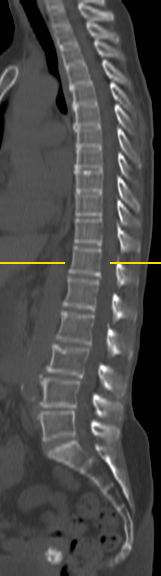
Sagittal CT along the spine; the yellow line, broken over the vertebra, marks the level of the next picture.
The slice is at T12.
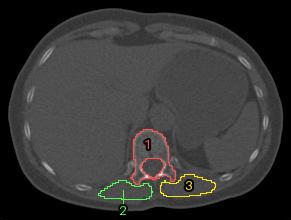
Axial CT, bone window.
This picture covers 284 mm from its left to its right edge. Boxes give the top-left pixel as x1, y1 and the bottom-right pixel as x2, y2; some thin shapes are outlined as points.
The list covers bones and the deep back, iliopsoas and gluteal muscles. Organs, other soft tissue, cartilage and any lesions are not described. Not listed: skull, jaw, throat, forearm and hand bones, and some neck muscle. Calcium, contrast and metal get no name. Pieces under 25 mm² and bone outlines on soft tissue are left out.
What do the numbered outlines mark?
1: T12 vertebra
2: right deep back muscles
3: left deep back muscles
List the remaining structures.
Left 7th rib: x1=238 y1=56 x2=249 y2=67
Left 8th rib: x1=255 y1=85 x2=262 y2=96
Left 9th rib: x1=263 y1=116 x2=268 y2=128
Left 10th rib: x1=249 y1=148 x2=257 y2=161
Left 11th rib: x1=220 y1=174 x2=231 y2=179
Left 12th rib: x1=172 y1=158 x2=177 y2=165
Right 7th rib: x1=39 y1=46 x2=54 y2=64
Right 8th rib: x1=27 y1=86 x2=34 y2=101
Right 9th rib: x1=24 y1=122 x2=29 y2=136
Right 10th rib: x1=43 y1=162 x2=54 y2=173
Right 11th rib: x1=75 y1=183 x2=89 y2=190
Right 12th rib: x1=127 y1=162 x2=133 y2=172